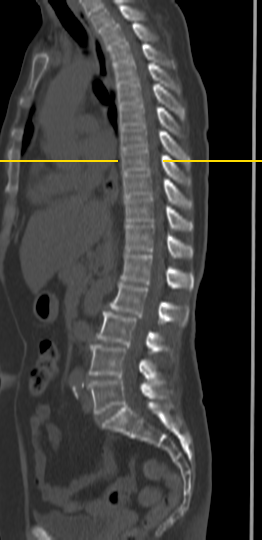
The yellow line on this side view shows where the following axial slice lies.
Level: T9.
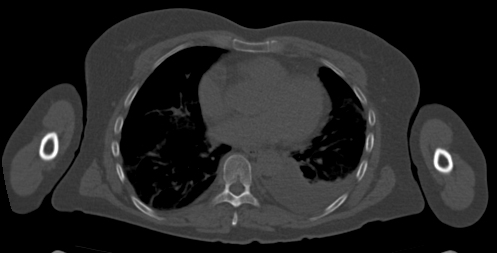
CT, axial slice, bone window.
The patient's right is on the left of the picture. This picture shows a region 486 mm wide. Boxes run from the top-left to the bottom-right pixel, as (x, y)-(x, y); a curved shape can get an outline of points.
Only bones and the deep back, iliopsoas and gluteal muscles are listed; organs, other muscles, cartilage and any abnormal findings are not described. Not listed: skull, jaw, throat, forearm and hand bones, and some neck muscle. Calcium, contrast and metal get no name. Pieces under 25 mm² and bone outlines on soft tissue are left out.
Part of T8 at (232, 211)-(236, 224). T9 vertebra at (209, 154)-(259, 207). Left 4th rib at (323, 60)-(344, 76). Left 5th rib at (354, 87)-(367, 102). Left 6th rib at (369, 111)-(374, 126). Left 7th rib at (366, 134)-(373, 152). Left 8th rib: (357, 160)-(367, 181). Left 9th rib: (311, 194)-(347, 219). The right 4th rib is at (154, 45)-(183, 67). Right 5th rib at (124, 87)-(137, 106). Right 6th rib at (114, 117)-(122, 133). The right 7th rib is at (112, 142)-(119, 156). The right 8th rib is at (117, 163)-(123, 182). Right 9th rib at (132, 197)-(163, 219). Sternum: (232, 38)-(270, 51). Left humerus: (433, 147)-(452, 174). Right humerus: (39, 131)-(58, 161). The left deep back muscles are at (240, 207)-(280, 226). Right deep back muscles: (192, 205)-(231, 227).